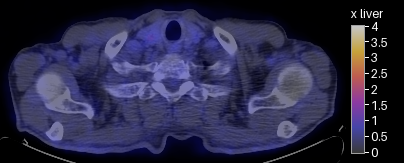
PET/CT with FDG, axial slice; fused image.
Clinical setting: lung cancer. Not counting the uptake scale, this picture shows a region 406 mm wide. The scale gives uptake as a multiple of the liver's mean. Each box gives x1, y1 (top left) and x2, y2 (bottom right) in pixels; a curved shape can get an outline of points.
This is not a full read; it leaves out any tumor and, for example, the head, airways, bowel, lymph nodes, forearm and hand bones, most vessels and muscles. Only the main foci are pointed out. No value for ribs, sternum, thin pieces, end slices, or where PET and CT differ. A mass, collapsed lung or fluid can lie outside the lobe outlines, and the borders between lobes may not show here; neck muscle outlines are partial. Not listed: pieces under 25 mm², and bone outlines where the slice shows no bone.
Level of the thoracic inlet.
On this slice:
- Left thyroid lobe: x1=185 y1=25 x2=195 y2=46
- Right thyroid lobe: x1=152 y1=25 x2=161 y2=46
- Left deep back muscles: x1=176 y1=98 x2=200 y2=122; mean uptake 0.3 times the liver's
- Right deep back muscles: x1=142 y1=96 x2=166 y2=121; mean uptake 0.3 times the liver's
- Left clavicle: x1=215 y1=28 x2=236 y2=55; mean uptake 0.3 times the liver's
- Right clavicle: x1=105 y1=32 x2=126 y2=60; mean uptake 0.4 times the liver's
- Left humerus: x1=275 y1=63 x2=312 y2=104; mean uptake 0.1 times the liver's
- Right humerus: x1=36 y1=71 x2=68 y2=104; mean uptake 0.3 times the liver's
- Left scapula: x1=248 y1=88 x2=292 y2=112 and x1=277 y1=120 x2=297 y2=137; mean uptake 0.3 times the liver's
- Right scapula: x1=46 y1=92 x2=92 y2=117 and x1=47 y1=121 x2=63 y2=139; mean uptake 0.4 times the liver's
- Vertebrae (parts of two levels): x1=153 y1=60 x2=189 y2=95 and x1=183 y1=82 x2=206 y2=100 and x1=140 y1=84 x2=154 y2=99 and x1=178 y1=86 x2=188 y2=90; mean uptake 0.6 times the liver's
- Right ribs: x1=114 y1=62 x2=157 y2=73 and x1=112 y1=82 x2=148 y2=96
- Left ribs: x1=187 y1=61 x2=228 y2=80 and x1=198 y1=83 x2=226 y2=96